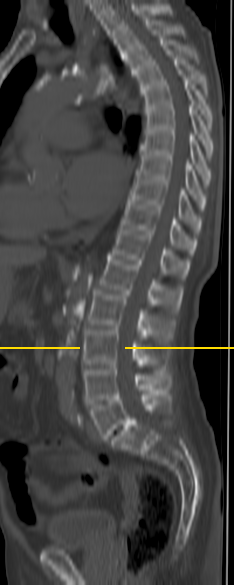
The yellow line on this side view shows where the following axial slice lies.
The slice is at L3.
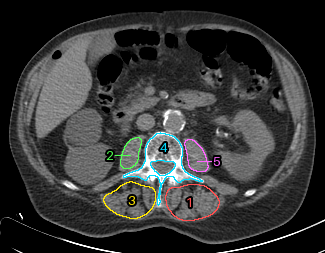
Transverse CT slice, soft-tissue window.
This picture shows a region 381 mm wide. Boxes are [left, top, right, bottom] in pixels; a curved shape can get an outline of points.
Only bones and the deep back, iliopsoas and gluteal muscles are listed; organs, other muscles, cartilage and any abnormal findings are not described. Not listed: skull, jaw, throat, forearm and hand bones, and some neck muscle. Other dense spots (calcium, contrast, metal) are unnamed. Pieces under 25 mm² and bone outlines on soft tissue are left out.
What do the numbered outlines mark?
1: left deep back muscles
2: right psoas
3: right deep back muscles
4: L3 vertebra
5: left psoas
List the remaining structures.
Left 12th rib: [245, 190, 254, 196]
Right 12th rib: [62, 181, 76, 188]